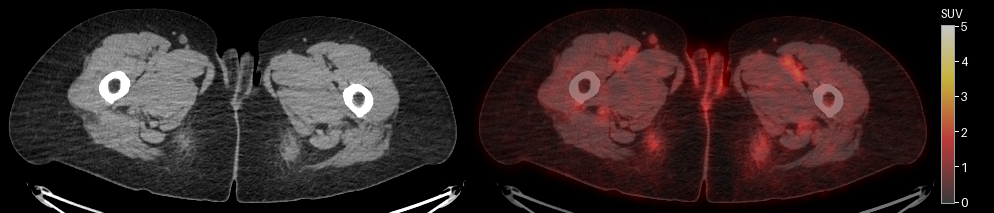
PET/CT with FDG, axial slice; left: CT; right: fused PET/CT.
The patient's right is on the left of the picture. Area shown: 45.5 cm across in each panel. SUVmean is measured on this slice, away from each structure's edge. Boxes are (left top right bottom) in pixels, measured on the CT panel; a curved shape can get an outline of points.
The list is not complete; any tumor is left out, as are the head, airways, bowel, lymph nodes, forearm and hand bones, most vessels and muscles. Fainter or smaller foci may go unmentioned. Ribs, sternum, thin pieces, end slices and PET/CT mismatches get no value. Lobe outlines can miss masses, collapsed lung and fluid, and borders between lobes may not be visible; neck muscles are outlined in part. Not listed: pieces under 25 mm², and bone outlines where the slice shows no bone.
Level of the upper thighs, below the pelvic bones.
Structures:
Left gluteus maximus: (335 127 383 163); SUVmean 0.7
Right gluteus maximus: (90 114 154 157); SUVmean 0.6
Left femur: (343 83 373 116); SUVmean 0.8
Right femur: (99 71 130 103); SUVmean 0.6